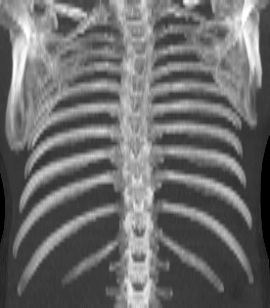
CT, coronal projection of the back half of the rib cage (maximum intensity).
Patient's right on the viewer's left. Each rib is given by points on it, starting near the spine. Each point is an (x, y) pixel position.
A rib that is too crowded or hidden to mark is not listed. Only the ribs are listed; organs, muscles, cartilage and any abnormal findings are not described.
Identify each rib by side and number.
Right 1st rib: (101, 10) (83, 19)
Left 1st rib: (182, 18)
Right 2nd rib: (104, 20)
Left 2nd rib: (203, 20)
Right 3rd rib: (108, 39) (88, 39)
Left 3rd rib: (165, 32) (185, 28)
Right 4th rib: (110, 52) (90, 54)
Left 4th rib: (168, 49) (189, 48)
Right 5th rib: (109, 68) (88, 69)
Left 5th rib: (168, 68) (188, 66) (207, 72)
Right 6th rib: (107, 85) (85, 89) (65, 95)
Left 6th rib: (165, 87) (186, 85) (206, 87)
Right 7th rib: (104, 105) (83, 110) (62, 114)
Left 7th rib: (162, 106) (183, 105) (204, 109)
Right 8th rib: (103, 130) (83, 134) (62, 139)
Left 8th rib: (162, 126) (183, 126) (203, 129)
Right 9th rib: (104, 154) (84, 159) (63, 166)
Left 9th rib: (163, 151) (183, 151) (205, 157)
Right 10th rib: (105, 177) (85, 183) (65, 194)
Left 10th rib: (164, 174) (185, 177) (206, 185)
Right 11th rib: (108, 209) (87, 218) (67, 230)
Left 11th rib: (166, 205) (187, 210) (208, 221)
Right 12th rib: (108, 249) (88, 263) (67, 278)
Left 12th rib: (167, 242) (188, 257) (208, 272)